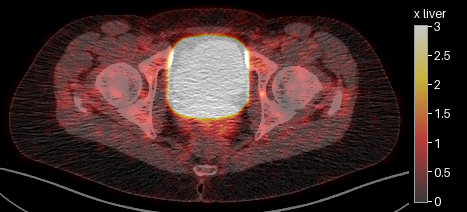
FDG PET/CT, axial view; fused image.
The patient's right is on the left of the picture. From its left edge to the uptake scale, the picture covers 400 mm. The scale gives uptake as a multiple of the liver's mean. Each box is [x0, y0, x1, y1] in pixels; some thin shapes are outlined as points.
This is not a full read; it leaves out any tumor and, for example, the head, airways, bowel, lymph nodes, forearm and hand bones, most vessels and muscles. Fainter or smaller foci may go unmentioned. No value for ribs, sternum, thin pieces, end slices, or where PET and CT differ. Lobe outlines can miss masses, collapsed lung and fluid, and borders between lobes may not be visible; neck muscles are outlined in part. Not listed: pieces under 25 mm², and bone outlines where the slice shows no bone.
The slice passes through the pelvis.
Outlined structures:
- Urinary bladder: [182, 40, 244, 96]; peak above 3 times the liver's mean, the top of the scale
- Left femoral artery: [272, 39, 278, 45]
- Right femoral artery: [138, 36, 143, 42]
- Left femoral vein: [263, 39, 271, 48]
- Right femoral vein: [143, 37, 151, 44]
- Left gluteus maximus: outline 340,114 345,116 346,125 331,141 294,155 258,162 242,170 227,167 227,160 239,149 285,136 318,120; mean uptake 0.3 times the liver's
- Right gluteus maximus: outline 62,108 117,126 146,142 174,149 183,157 185,167 182,172 172,172 111,145 75,135 62,125 59,118; mean uptake 0.3 times the liver's
- Right gluteus medius: [55, 63, 75, 105]; mean uptake 0.5 times the liver's
- Left iliopsoas: [281, 37, 309, 62]; mean uptake 0.3 times the liver's
- Right iliopsoas: [113, 34, 138, 55]; mean uptake 0.4 times the liver's
- Left acetabulum, superior pubic ramus and ischium: outline 246,49 275,63 275,70 266,82 266,96 292,106 295,112 258,139 255,138 261,121 258,77 249,68; mean uptake 0.7 times the liver's
- Right acetabulum, superior pubic ramus and ischium: outline 169,46 172,50 168,68 158,76 152,102 151,122 155,136 150,138 142,128 124,118 118,109 147,95 149,82 139,70 139,63; mean uptake 0.8 times the liver's
- Coccyx or lowest sacrum: [195, 165, 214, 175]
- Left femur: [272, 66, 324, 109] and [328, 88, 341, 114]; mean uptake 0.5 times the liver's
- Right femur: [93, 63, 141, 107] and [74, 94, 86, 112]; mean uptake 0.5 times the liver's
Increased uptake in or close to the urinary bladder lies at [167, 35, 248, 119]; peak above 3 times the liver's mean, the top of the scale. The bladder's uptake reaches beyond its CT outline.